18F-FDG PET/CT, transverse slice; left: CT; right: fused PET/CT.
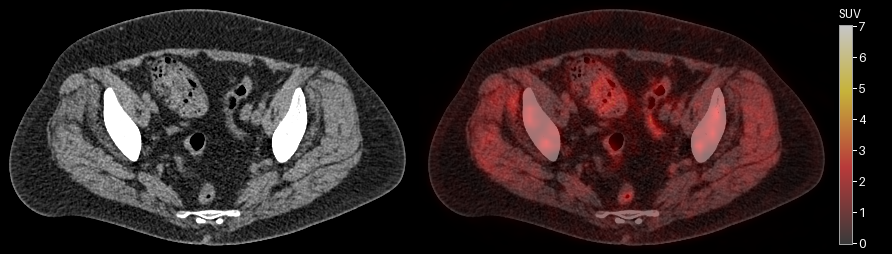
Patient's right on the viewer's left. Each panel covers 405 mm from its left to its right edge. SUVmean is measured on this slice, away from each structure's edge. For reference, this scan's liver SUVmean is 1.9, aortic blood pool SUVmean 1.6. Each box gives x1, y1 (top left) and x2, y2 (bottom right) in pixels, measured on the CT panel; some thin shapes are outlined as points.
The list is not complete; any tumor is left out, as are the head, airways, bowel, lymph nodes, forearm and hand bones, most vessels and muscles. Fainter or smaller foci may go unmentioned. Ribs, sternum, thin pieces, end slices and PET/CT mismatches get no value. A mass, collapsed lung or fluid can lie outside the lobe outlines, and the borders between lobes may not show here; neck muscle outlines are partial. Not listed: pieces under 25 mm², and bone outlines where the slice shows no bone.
Pelvic level.
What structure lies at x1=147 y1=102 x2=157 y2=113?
Right external iliac vein.
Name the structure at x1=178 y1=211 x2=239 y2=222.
Sacrum.
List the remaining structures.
Right hip bone: x1=104 y1=88 x2=140 y2=161; SUVmean 1.4
Right external iliac artery: x1=143 y1=92 x2=150 y2=101
Left iliopsoas: x1=260 y1=71 x2=303 y2=130; SUVmean 1.1
Left external iliac artery: x1=258 y1=100 x2=265 y2=108
Right gluteus minimus: outline 89,86 96,89 97,116 117,153 101,145 84,121 83,95; SUVmean 1.4
Left ilium: x1=272 y1=88 x2=307 y2=162; SUVmean 1.6
Left gluteus medius: x1=289 y1=82 x2=357 y2=177; SUVmean 1.5
Left gluteus maximus: outline 341,162 351,163 347,176 307,204 273,218 249,218 249,211 287,186; SUVmean 1.0
Right iliopsoas: x1=101 y1=72 x2=146 y2=124; SUVmean 0.9
Left gluteus minimus: x1=301 y1=85 x2=322 y2=150; SUVmean 0.9
Right gluteus medius: outline 66,94 76,95 77,125 90,142 126,172 126,176 58,156 54,145 55,114; SUVmean 1.4
Left external iliac vein: x1=251 y1=109 x2=260 y2=125
Right gluteus maximus: outline 60,158 88,166 106,177 154,195 173,211 174,219 163,218 139,205 115,201 89,190 67,174; SUVmean 0.9